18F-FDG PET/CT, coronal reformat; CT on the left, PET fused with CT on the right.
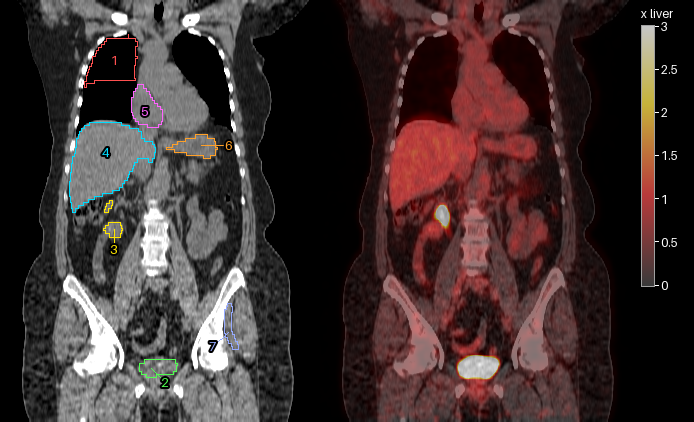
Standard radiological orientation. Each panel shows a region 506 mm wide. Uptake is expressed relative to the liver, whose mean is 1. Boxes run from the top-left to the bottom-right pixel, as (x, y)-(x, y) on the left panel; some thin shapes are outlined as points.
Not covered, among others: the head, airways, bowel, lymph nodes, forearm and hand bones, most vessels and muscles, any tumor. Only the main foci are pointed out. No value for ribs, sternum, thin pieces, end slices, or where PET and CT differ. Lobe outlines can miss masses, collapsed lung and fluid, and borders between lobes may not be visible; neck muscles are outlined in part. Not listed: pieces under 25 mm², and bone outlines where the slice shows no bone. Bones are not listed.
The plane lies in the middle of the trunk.
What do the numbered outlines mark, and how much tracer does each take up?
1: right upper lobe, mean uptake 0.2 times the liver's
2: urinary bladder, peak over 3 x liver, where the scale ends
3: right kidney, mean uptake 1.0 times the liver's
4: liver, mean uptake on this slice 1.0 times the whole liver's mean
5: right atrium, mean uptake 0.7 times the liver's
6: stomach, mean uptake 0.8 times the liver's
7: left gluteus minimus, mean uptake 0.2 times the liver's
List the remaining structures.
Left adrenal gland: (175, 172)-(182, 187)
Right adrenal gland: (130, 181)-(133, 183)
Left lower lobe: (216, 119)-(231, 127)
Right lower lobe: (76, 106)-(128, 133); mean uptake 0.3 times the liver's
Right middle lobe: (81, 81)-(135, 118); mean uptake 0.2 times the liver's
Left upper lobe: (172, 31)-(229, 118); mean uptake 0.2 times the liver's
Pancreas: (185, 163)-(206, 183); mean uptake 0.5 times the liver's
Left thyroid lobe: (163, 0)-(171, 21)
Right thyroid lobe: (145, 0)-(153, 21)
Myocardium: outline (173, 88) (193, 88) (205, 100) (208, 106) (208, 118) (201, 127) (196, 127) (195, 130) (172, 130) (171, 127) (167, 127) (163, 109) (166, 109) (173, 124) (180, 125) (181, 128) (190, 128) (191, 125) (199, 122) (203, 115) (201, 103) (195, 96) (192, 96) (191, 93) (180, 93) (179, 96) (175, 96) (172, 93)
Left ventricle: (163, 94)-(202, 127); mean uptake 0.7 times the liver's
Aorta: (141, 47)-(168, 99) and (153, 159)-(170, 199); mean uptake 0.7 times the liver's
Left iliac artery: (170, 288)-(176, 299) and (162, 278)-(168, 283)
Right iliac artery: (133, 284)-(140, 299)
Right external iliac artery: (127, 306)-(132, 318)
Left iliac vein: (147, 275)-(162, 290)
Left external iliac vein: (183, 316)-(190, 330)
Right iliac vein: (136, 269)-(144, 283)
Right external iliac vein: (121, 316)-(127, 330)
Inferior vena cava: (133, 159)-(150, 180) and (139, 125)-(157, 140); mean uptake 0.8 times the liver's
Portal and splenic vein: (181, 166)-(185, 174)
Main pulmonary artery: (162, 66)-(181, 87); mean uptake 0.7 times the liver's
Left gluteus medius: (234, 288)-(254, 346); mean uptake 0.3 times the liver's
Right gluteus medius: (54, 297)-(76, 355); mean uptake 0.3 times the liver's
Right gluteus minimus: (73, 300)-(88, 349); mean uptake 0.3 times the liver's
Left iliopsoas: outline (172, 231) (176, 234) (176, 240) (179, 241) (182, 252) (190, 266) (198, 303) (202, 302) (209, 291) (217, 287) (219, 281) (223, 281) (219, 299) (212, 312) (206, 316) (201, 327) (193, 327) (186, 316) (183, 315) (172, 287) (170, 274) (172, 268) (172, 244) (174, 243) and (217, 378)-(226, 390); mean uptake 0.3 times the liver's
Right iliopsoas: outline (135, 231) (138, 231) (140, 250) (135, 290) (127, 306) (127, 312) (119, 319) (116, 327) (111, 327) (106, 319) (100, 315) (98, 309) (92, 305) (88, 294) (91, 294) (92, 297) (99, 297) (100, 300) (105, 300) (106, 303) (113, 302) (117, 275) (123, 256) (131, 243) and (91, 378)-(98, 390); mean uptake 0.3 times the liver's
Increased uptake in or close to the right kidney lies at (114, 206)-(129, 227); peak over 3 x liver, where the scale ends.